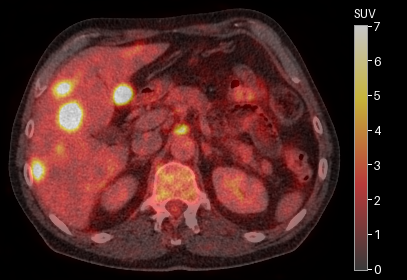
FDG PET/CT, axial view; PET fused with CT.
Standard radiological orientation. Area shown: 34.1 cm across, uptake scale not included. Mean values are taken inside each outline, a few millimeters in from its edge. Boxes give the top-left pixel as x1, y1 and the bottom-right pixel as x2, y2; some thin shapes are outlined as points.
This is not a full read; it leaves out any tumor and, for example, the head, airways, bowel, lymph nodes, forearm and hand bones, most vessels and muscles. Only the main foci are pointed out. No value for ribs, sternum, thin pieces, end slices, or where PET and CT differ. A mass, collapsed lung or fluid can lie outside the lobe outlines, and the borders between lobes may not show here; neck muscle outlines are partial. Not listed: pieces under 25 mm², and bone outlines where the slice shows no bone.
Abdominal level.
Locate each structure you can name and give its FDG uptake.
The left adrenal gland is at x1=202 y1=143 x2=221 y2=156. The right adrenal gland is at x1=131 y1=156 x2=149 y2=164. The gallbladder is at x1=102 y1=129 x2=113 y2=138. Left kidney x1=213 y1=166 x2=267 y2=213: SUVmean about 2.3, above the liver. Right kidney, x1=102 y1=177 x2=135 y2=210, SUVmean about 2.1, similar to the liver. The liver is at x1=31 y1=42 x2=169 y2=228, SUVmean about 2.0. Pancreas, x1=167 y1=86 x2=216 y2=116 and outline 228,139 252,146 259,160 267,160 272,165 272,173 262,175 242,162 220,141 and x1=211 y1=119 x2=224 y2=136, SUVmean about 1.9, similar to the liver. Spleen x1=276 y1=191 x2=304 y2=221: SUVmean about 1.5, below the liver. The stomach is at x1=139 y1=74 x2=175 y2=99 and x1=182 y1=45 x2=206 y2=65, SUVmean about 1.9; within 1 cm of its outline or inside it: peak over SUV 7, where the scale ends. Aorta x1=171 y1=136 x2=195 y2=159: SUVmean about 2.2, similar to the liver. The inferior vena cava is at x1=131 y1=132 x2=161 y2=155, SUVmean about 1.4, below the liver. The portal and splenic vein is at x1=134 y1=109 x2=164 y2=130 and x1=200 y1=119 x2=210 y2=138, SUVmean about 1.5, below the liver. The left deep back muscles are at x1=185 y1=220 x2=242 y2=255, SUVmean about 0.7. Right deep back muscles, x1=108 y1=222 x2=169 y2=256, SUVmean about 0.6. Vertebrae (parts of two levels) x1=149 y1=162 x2=203 y2=232 and x1=186 y1=219 x2=191 y2=226 and x1=172 y1=240 x2=179 y2=244: SUVmean about 3.1. The right ribs are at x1=36 y1=80 x2=45 y2=96 and x1=25 y1=120 x2=33 y2=138 and x1=25 y1=165 x2=32 y2=187 and x1=141 y1=202 x2=147 y2=210 and x1=50 y1=216 x2=72 y2=235 and x1=93 y1=234 x2=112 y2=242. Left ribs at x1=314 y1=117 x2=321 y2=133 and x1=319 y1=159 x2=326 y2=179 and x1=204 y1=201 x2=210 y2=209 and x1=287 y1=211 x2=304 y2=230 and x1=243 y1=233 x2=263 y2=241.
There is also increased uptake at x1=57 y1=101 x2=82 y2=131, x1=113 y1=84 x2=130 y2=104, x1=53 y1=80 x2=73 y2=96, x1=31 y1=160 x2=44 y2=180 and x1=175 y1=125 x2=186 y2=134 (brightest of these: peak over SUV 7, where the scale ends).